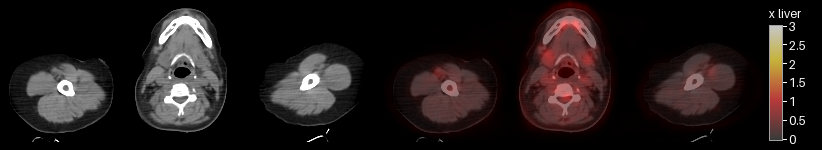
FDG PET/CT, axial view; left: CT; right: fused PET/CT.
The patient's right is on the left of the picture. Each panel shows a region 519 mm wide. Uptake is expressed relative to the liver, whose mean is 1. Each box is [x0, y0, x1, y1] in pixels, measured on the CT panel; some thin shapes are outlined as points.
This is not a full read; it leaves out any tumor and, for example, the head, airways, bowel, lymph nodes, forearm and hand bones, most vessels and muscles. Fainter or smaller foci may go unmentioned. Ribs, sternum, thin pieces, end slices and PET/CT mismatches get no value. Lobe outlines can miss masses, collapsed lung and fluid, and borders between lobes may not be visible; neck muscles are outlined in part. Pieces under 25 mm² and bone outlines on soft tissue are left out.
Level of the middle cervical spine.
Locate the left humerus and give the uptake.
At [301, 74, 319, 89]; mean uptake 0.3 times the liver's.
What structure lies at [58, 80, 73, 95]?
Right humerus, mean uptake 0.4 times the liver's.
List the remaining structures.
Cervical vertebrae (parts of two levels): [173, 84, 186, 92] and outline 171,90 177,93 182,93 187,90 189,95 195,97 183,106 182,113 178,114 179,108 174,103 164,100 171,95
Left deep back muscles (part): [187, 108, 191, 113]